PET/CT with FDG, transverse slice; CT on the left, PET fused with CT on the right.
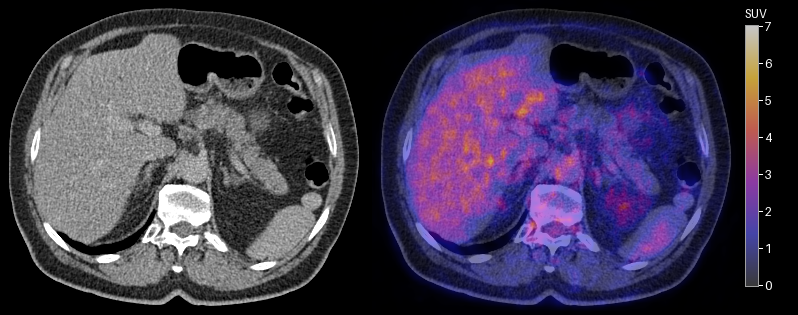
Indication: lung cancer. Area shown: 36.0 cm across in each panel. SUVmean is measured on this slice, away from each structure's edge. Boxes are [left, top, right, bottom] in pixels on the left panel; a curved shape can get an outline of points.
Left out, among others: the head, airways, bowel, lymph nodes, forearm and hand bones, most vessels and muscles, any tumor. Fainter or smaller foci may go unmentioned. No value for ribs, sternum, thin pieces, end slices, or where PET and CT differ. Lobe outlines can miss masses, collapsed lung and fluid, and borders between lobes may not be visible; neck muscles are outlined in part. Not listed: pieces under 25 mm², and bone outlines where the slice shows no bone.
Level of the lung bases and upper abdomen.
| Structure | Location | Uptake |
|---|---|---|
| left adrenal gland | [219, 167, 241, 188] | - |
| right adrenal gland | [136, 163, 157, 192] | - |
| liver | [35, 33, 188, 243] | SUVmean about 2.8 |
| right lower lobe | outline 152,215 148,225 141,230 134,242 117,251 90,254 75,248 62,238 64,235 75,243 92,249 120,243 145,226 | - |
| pancreas | outline 209,99 241,116 243,128 252,136 249,143 255,144 258,155 269,159 285,179 288,187 285,194 275,195 262,188 261,181 236,151 225,131 196,126 190,120 189,112 205,106 | SUVmean about 1.5, below the liver |
| spleen | [246, 206, 315, 259] | SUVmean about 1.8, below the liver |
| stomach | [176, 41, 265, 100] and [247, 106, 271, 131] | SUVmean about 0.2, well below the liver |
| aorta | [181, 156, 208, 183] | SUVmean about 2.7, similar to the liver |
| inferior vena cava | [144, 144, 169, 160] | SUVmean about 2.5, similar to the liver |
| portal and splenic vein | [113, 116, 160, 135] and [230, 155, 249, 177] | SUVmean about 3.0, similar to the liver |
| left deep back muscles | [186, 250, 246, 286] | SUVmean about 1.0 |
| right deep back muscles | [107, 247, 172, 282] | SUVmean about 1.0 |
| vertebrae (parts of three levels) | [166, 184, 208, 200] and [153, 196, 209, 252] and [173, 267, 181, 271] | SUVmean about 2.2 |
| right ribs | [32, 132, 38, 162] and [45, 224, 69, 251] and [143, 224, 158, 242] and [98, 255, 118, 262] | - |
| left ribs | [327, 129, 335, 155] and [309, 210, 328, 240] and [204, 231, 226, 250] and [250, 263, 274, 269] | - |